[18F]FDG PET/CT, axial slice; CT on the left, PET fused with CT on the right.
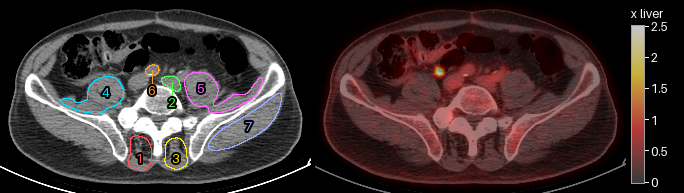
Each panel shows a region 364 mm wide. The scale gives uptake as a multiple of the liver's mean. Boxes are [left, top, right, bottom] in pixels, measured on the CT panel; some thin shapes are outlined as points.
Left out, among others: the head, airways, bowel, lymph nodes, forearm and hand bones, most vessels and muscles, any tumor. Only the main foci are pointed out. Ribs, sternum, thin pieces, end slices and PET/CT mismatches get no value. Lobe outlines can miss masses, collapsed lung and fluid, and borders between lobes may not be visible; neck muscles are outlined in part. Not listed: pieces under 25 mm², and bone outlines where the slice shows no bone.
Pelvic level.
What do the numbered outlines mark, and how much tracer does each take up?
1: right deep back muscles, mean uptake 0.2 times the liver's
2: left iliac vein
3: left deep back muscles, mean uptake 0.2 times the liver's
4: right iliopsoas, mean uptake 0.3 times the liver's
5: left iliopsoas, mean uptake 0.2 times the liver's
6: right iliac artery
7: left gluteus medius, mean uptake 0.2 times the liver's
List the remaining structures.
Left iliac artery: [177, 71, 187, 80]
Right iliac vein: [128, 73, 147, 89]; mean uptake 0.7 times the liver's
Left gluteus maximus: [211, 154, 226, 158]
Right gluteus maximus: [89, 154, 110, 163]
Right gluteus medius: outline 31,100 98,132 106,140 108,148 101,150 55,135 35,117 29,106; mean uptake 0.3 times the liver's
Left ilium: outline 273,63 281,69 283,83 270,96 219,125 205,141 201,154 193,160 189,146 197,126 210,115 232,112 252,100 262,88 268,69; mean uptake 0.5 times the liver's
Right ilium: outline 30,75 36,76 46,92 62,106 81,114 106,115 126,146 124,159 120,160 115,156 110,142 100,130 31,97 25,90 25,82; mean uptake 0.4 times the liver's
Sacrum: [118, 111, 135, 128] and [184, 118, 196, 127]
Vertebra: [125, 86, 181, 116] and outline 146,120 152,123 157,132 167,122 178,128 161,139 161,151 158,154 153,153 152,137 139,130; mean uptake 0.6 times the liver's
There is also increased uptake at [122, 68, 126, 74] (peak above 2.5 times the liver's mean, the top of the scale), outside the named organs.